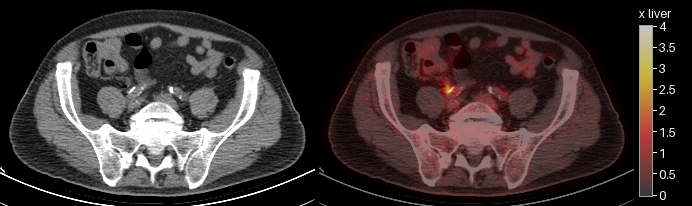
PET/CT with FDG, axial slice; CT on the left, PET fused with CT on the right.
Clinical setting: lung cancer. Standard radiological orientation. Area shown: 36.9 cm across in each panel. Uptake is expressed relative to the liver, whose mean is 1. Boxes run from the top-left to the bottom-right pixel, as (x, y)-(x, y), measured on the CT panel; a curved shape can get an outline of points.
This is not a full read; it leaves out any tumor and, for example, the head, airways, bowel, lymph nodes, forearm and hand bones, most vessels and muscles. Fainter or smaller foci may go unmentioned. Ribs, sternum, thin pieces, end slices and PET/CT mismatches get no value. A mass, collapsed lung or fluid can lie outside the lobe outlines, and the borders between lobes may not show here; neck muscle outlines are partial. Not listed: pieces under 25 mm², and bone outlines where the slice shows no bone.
The slice passes through the pelvis.
On this slice:
Left iliac artery: (168, 87)-(185, 100)
Right iliac artery: (128, 85)-(143, 98)
Left iliac vein: (156, 94)-(177, 108)
Right iliac vein: (128, 98)-(138, 109)
Left paraspinal muscles: (158, 170)-(182, 187); about 0.3 x liver
Right paraspinal muscles: (123, 168)-(148, 186); about 0.3 x liver
Left gluteus maximus: outline (248, 157) (253, 158) (253, 160) (244, 168) (218, 178) (211, 177) (214, 172)
Right gluteus maximus: outline (61, 154) (85, 164) (95, 172) (95, 176) (85, 173) (66, 162) (59, 156)
Left gluteus medius: outline (266, 89) (274, 94) (279, 105) (276, 138) (223, 166) (215, 167) (214, 159) (224, 144) (256, 117); about 0.3 x liver
Right gluteus medius: outline (40, 90) (46, 92) (54, 112) (92, 148) (96, 156) (94, 164) (82, 161) (41, 134) (34, 114) (35, 98); about 0.3 x liver
Right gluteus minimus: (51, 80)-(63, 115)
Left iliacus muscle: outline (240, 77) (243, 80) (244, 95) (239, 111) (230, 123) (219, 129) (212, 128) (210, 122) (234, 97); about 0.3 x liver
Left psoas muscle: (188, 89)-(216, 116); about 0.3 x liver
Right psoas muscle: (98, 88)-(124, 115); about 0.3 x liver
Right iliacus muscle: outline (73, 83) (77, 89) (81, 110) (86, 115) (100, 119) (102, 123) (99, 126) (89, 127) (80, 119) (72, 100) (71, 86)
Left iliac bone: outline (246, 69) (259, 73) (253, 111) (217, 147) (201, 183) (190, 188) (186, 179) (187, 163) (203, 144) (206, 130) (221, 133) (236, 118) (244, 99); about 0.4 x liver
Right iliac bone: outline (64, 62) (70, 63) (70, 96) (77, 117) (91, 130) (105, 125) (105, 141) (122, 160) (124, 166) (121, 177) (112, 186) (103, 179) (91, 142) (66, 116) (61, 106) (56, 71) (57, 65); about 0.5 x liver
Sacrum: (105, 121)-(203, 168) and outline (139, 155) (142, 155) (152, 168) (158, 167) (168, 156) (172, 165) (156, 171) (152, 181) (150, 170) (144, 166) (136, 165); about 0.6 x liver
Vertebra: (133, 102)-(180, 121); about 0.6 x liver
There is increased uptake at (126, 86)-(132, 92) (up to 2.9 x liver).